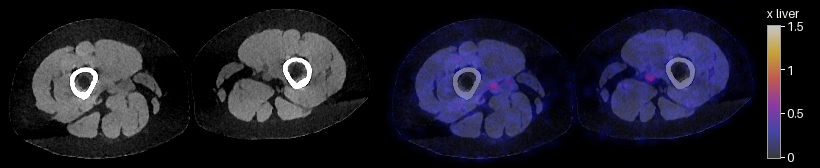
FDG PET/CT, axial view; CT on the left, PET fused with CT on the right.
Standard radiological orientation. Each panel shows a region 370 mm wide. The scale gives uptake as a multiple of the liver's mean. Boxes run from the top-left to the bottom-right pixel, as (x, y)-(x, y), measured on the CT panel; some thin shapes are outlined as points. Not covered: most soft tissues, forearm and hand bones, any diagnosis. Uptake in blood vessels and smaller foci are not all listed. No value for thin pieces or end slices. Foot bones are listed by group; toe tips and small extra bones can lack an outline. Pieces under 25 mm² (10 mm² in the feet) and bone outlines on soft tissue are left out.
Thighs.
The left femur is at (282, 57)-(312, 88), mean uptake 0.1 times the liver's. Right femur, (69, 66)-(97, 99), mean uptake 0.1 times the liver's.